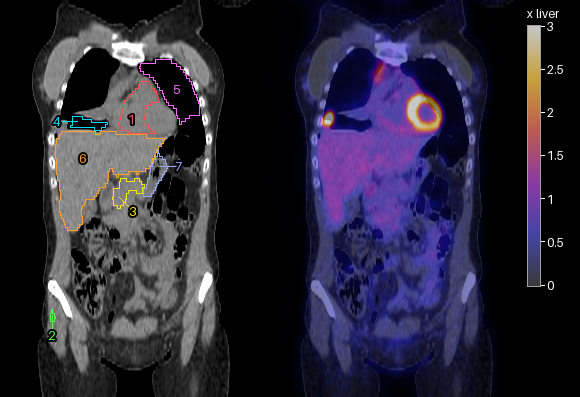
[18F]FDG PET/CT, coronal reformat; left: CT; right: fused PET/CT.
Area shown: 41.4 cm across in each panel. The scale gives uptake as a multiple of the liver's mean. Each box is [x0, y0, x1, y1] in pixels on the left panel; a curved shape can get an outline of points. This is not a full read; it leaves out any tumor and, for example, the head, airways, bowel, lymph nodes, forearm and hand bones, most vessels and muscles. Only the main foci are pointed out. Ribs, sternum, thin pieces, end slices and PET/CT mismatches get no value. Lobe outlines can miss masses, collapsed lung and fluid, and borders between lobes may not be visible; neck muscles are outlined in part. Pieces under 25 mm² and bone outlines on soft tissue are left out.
The plane lies in the front part of the trunk.
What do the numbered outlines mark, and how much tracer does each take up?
1: right ventricle, mean uptake 0.9 times the liver's
2: right gluteus medius
3: pancreas, mean uptake 0.7 times the liver's
4: right lower lobe
5: left upper lobe, mean uptake 0.3 times the liver's
6: liver, here 1.0 times the whole liver's mean
7: stomach, mean uptake 0.6 times the liver's
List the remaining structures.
Gallbladder: [82, 200, 96, 221]; mean uptake 0.4 times the liver's
Left lower lobe: [179, 116, 205, 143]; mean uptake 0.2 times the liver's
Right middle lobe: [62, 91, 106, 112]; mean uptake 0.4 times the liver's
Right upper lobe: [66, 50, 116, 96]; mean uptake 0.2 times the liver's
Myocardium: outline 159,100 160,103 170,106 175,113 177,124 172,133 156,133 146,124 147,106 150,106 151,103 158,103; peak over 3 x liver, where the scale ends
Right atrium: [103, 84, 122, 124]; mean uptake 0.8 times the liver's
Left ventricle: [152, 106, 173, 130]; mean uptake 1.5 times the liver's
Right gluteus minimus: [55, 300, 63, 321]
Left iliopsoas: [183, 291, 197, 330]; mean uptake 0.3 times the liver's
Right iliopsoas: [72, 309, 86, 343]; mean uptake 0.4 times the liver's
Left ilium: [199, 272, 211, 302]; mean uptake 0.4 times the liver's
Right ilium: outline 49,281 55,281 58,284 59,290 68,303 70,315 66,315 64,312 59,297 48,290; mean uptake 0.4 times the liver's
Right clavicle: [114, 34, 115, 40]
Sternum: [114, 41, 143, 65]
Right ribs: [85, 47, 90, 52] and [70, 63, 74, 71] and [62, 84, 66, 93] and [57, 100, 61, 108] and [54, 116, 58, 127] and [49, 134, 53, 143] and [50, 156, 54, 168] and [51, 178, 55, 183]
Left ribs: [168, 53, 171, 58] and [184, 69, 188, 74] and [193, 81, 197, 90] and [200, 97, 203, 105] and [202, 116, 207, 124] and [206, 134, 210, 143] and [203, 159, 208, 171]
Focal uptake in the chest, right of the midline, next to the right middle lobe and the right lower lobe, at [59, 109, 71, 124]: peak over 3 x liver, where the scale ends. There is a focus of increased uptake in the chest, right of the midline, next to the right upper lobe (peak uptake 1.8 times the liver's mean), at [112, 63, 121, 80].